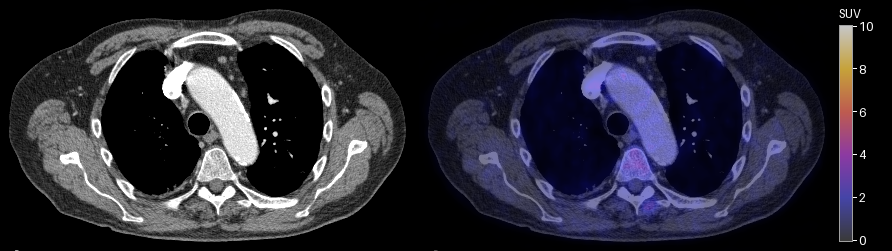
PET/CT with FDG, axial slice; left: CT; right: fused PET/CT.
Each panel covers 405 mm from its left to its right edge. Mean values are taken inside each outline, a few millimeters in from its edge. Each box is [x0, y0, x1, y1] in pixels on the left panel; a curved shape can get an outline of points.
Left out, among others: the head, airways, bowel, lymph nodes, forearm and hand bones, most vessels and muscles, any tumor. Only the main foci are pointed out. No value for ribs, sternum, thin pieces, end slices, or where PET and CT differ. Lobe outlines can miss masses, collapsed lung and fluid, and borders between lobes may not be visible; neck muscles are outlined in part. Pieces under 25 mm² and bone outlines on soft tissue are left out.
Chest.
Left lower lobe: [248, 171, 301, 195]. The left upper lobe is at [238, 44, 322, 181], SUVmean 0.5. Right upper lobe, [102, 51, 199, 195], SUVmean 0.6. The aorta is at [188, 67, 257, 164], SUVmean 1.7. The left deep back muscles are at [222, 201, 253, 221], SUVmean 1.5. Right deep back muscles [180, 201, 213, 221]: SUVmean 0.9. The left scapula is at outline 353,140 364,141 366,146 350,157 341,175 315,197 307,213 297,215 305,208 308,199 319,189 327,186 345,165 348,147. The right scapula is at outline 71,152 78,155 81,165 86,169 87,180 95,188 112,197 126,212 141,220 124,219 119,205 89,186 77,164 61,161 62,155. Sternum: [174, 32, 237, 47]. Vertebrae (parts of two levels), [197, 148, 233, 181] and [223, 185, 234, 195] and [198, 187, 213, 195] and [198, 193, 230, 212] and [237, 199, 250, 206], SUVmean 2.5. Right ribs at [109, 48, 136, 81] and [92, 119, 100, 136] and [101, 148, 111, 164] and [117, 179, 134, 198] and [166, 184, 197, 207]. Left ribs: [271, 36, 301, 58] and [322, 85, 330, 104] and [323, 121, 331, 140] and [314, 156, 325, 178] and outline 234,177 242,186 262,196 297,201 291,206 261,207 252,203 235,184.